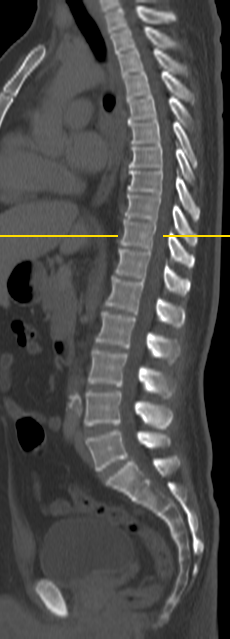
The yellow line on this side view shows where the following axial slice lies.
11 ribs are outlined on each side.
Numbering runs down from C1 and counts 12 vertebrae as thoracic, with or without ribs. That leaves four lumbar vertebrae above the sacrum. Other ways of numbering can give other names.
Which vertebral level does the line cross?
The line crosses the T10 vertebral body.
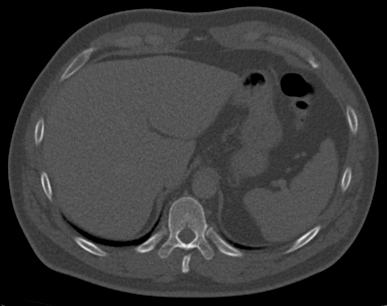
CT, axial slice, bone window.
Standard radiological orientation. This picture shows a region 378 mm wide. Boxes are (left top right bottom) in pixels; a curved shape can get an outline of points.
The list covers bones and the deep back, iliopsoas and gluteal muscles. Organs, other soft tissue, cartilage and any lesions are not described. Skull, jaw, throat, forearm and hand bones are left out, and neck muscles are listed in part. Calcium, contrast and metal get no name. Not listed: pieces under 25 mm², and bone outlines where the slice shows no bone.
Structures:
- Part of T9: (182 254 190 272)
- T10: (157 197 213 259)
- Left rib 7: (347 106 356 135)
- Left rib 8: (340 168 350 192)
- Left rib 9: (284 227 319 253)
- Left rib 10: outline 210,227 225,243 241,255 228,255 220,252 206,235
- Right rib 6: (60 48 92 81)
- Right rib 7: (34 119 42 145)
- Right rib 8: (42 173 52 201)
- Right rib 9: (76 237 105 255)
- Right rib 10: (136 227 167 252)
- Left paraspinal muscles: (191 254 246 278)
- Right paraspinal muscles: (125 253 179 276)